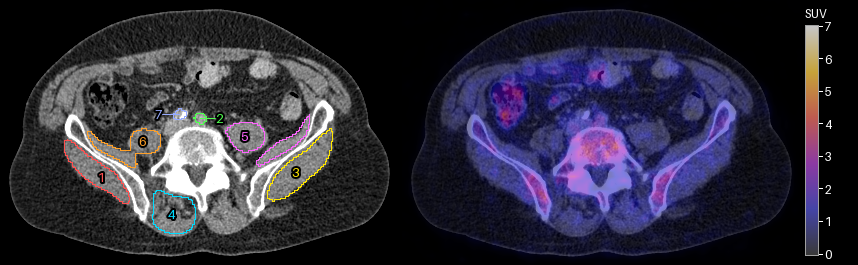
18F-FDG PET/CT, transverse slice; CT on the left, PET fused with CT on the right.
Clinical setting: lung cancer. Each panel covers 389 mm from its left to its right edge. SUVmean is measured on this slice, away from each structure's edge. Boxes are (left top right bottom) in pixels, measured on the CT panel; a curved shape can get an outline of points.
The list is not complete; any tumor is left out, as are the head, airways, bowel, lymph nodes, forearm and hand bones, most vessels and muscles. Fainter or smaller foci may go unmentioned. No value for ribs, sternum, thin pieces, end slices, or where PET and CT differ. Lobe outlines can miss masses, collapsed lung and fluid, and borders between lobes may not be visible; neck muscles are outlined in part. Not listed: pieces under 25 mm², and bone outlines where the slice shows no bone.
Pelvic level.
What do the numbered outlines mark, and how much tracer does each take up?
1: right gluteus medius, SUVmean 1.1
2: left common iliac artery
3: left gluteus medius, SUVmean 1.1
4: right deep back muscles, SUVmean 0.8
5: left psoas and iliacus, SUVmean 0.8
6: right iliopsoas, SUVmean 0.9
7: right common iliac artery
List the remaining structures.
Left common iliac vein: (179 120 191 126)
Right common iliac vein: (162 119 178 135)
Left deep back muscles: (209 193 246 232); SUVmean 1.1
Right gluteus maximus: (122 214 129 218)
Left ilium: outline 321,100 328,102 332,110 332,118 326,123 325,130 272,173 264,187 263,209 253,216 247,204 252,177 256,171 298,146 309,132 313,111; SUVmean 2.1
Right ilium: outline 72,113 80,120 87,139 96,150 140,177 149,202 146,218 139,218 135,212 130,191 119,174 67,135 65,120; SUVmean 2.2
Sacrum: (239 173 246 181)
Vertebra: (152 127 238 210); SUVmean 2.6